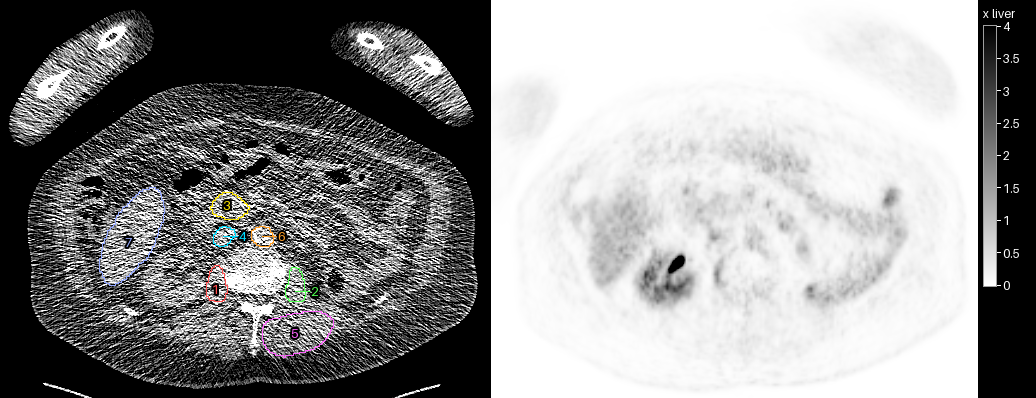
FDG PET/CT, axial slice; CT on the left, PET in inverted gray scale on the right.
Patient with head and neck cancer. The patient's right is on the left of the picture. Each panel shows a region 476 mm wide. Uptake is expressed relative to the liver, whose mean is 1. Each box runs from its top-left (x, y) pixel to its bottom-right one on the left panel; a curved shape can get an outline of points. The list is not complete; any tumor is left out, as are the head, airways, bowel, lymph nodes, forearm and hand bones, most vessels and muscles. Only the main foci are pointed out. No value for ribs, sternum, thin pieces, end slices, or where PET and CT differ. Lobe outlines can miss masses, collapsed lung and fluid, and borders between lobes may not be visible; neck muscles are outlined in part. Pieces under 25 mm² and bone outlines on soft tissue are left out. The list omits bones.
Abdominal level.
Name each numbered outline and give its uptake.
1: right psoas, mean uptake 0.2 times the liver's
2: left psoas, mean uptake 0.2 times the liver's
3: pancreas, mean uptake 0.6 times the liver's
4: inferior vena cava, mean uptake 1.1 times the liver's
5: left deep back muscles, mean uptake 0.2 times the liver's
6: aorta, mean uptake 0.7 times the liver's
7: liver, here 1.0 times the whole liver's mean
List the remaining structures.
Left kidney: (345, 264) to (353, 271)
Right kidney: (141, 252) to (203, 308); mean uptake 1.7 times the liver's
Right deep back muscles: (181, 314) to (250, 357); mean uptake 0.2 times the liver's
Increased uptake in or close to the right kidney lies at (151, 267) to (164, 288) and (163, 254) to (197, 298); highest among them: peak above 4 times the liver's mean, the top of the scale.